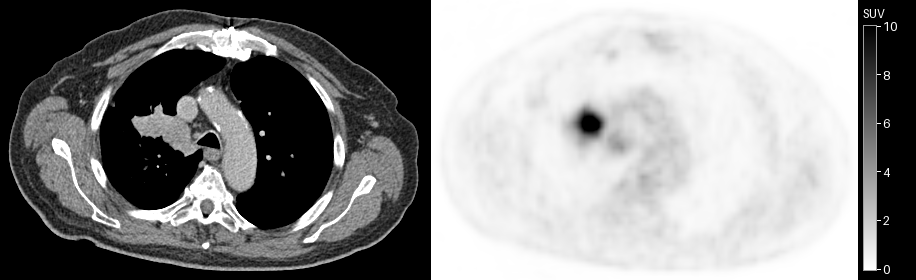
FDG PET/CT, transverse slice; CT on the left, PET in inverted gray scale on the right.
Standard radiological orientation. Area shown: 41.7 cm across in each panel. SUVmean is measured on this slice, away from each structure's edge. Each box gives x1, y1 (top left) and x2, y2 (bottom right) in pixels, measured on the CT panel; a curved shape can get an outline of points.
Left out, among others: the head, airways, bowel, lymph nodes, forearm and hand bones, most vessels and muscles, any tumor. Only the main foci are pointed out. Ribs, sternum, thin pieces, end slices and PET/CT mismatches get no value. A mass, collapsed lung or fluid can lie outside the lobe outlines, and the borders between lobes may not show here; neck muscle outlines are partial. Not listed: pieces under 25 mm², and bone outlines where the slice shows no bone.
Thoracic level.
The left lower lobe is at x1=238 y1=184 x2=312 y2=228, SUVmean 0.4. The right lower lobe is at x1=129 y1=198 x2=172 y2=208. Left upper lobe x1=230 y1=56 x2=333 y2=200: SUVmean 0.4. Right upper lobe x1=101 y1=50 x2=223 y2=202: SUVmean 0.6. Aorta, x1=200 y1=89 x2=256 y2=191, SUVmean 1.8. Left deep back muscles, x1=210 y1=226 x2=240 y2=246, SUVmean 1.1. The right deep back muscles are at x1=166 y1=221 x2=199 y2=243, SUVmean 1.0. Left scapula, outline 366,176 375,179 370,190 356,196 346,212 323,228 314,240 305,241 347,208 353,193, SUVmean 1.3. Right scapula, outline 55,138 62,140 69,149 80,190 102,213 117,220 118,226 93,218 93,208 77,189 67,160 53,148 52,141, SUVmean 1.1. Sternum: x1=208 y1=28 x2=253 y2=59. Vertebrae (parts of two levels) x1=190 y1=167 x2=228 y2=202 and outline 197,200 201,220 209,217 216,201 236,223 237,231 230,231 217,220 203,222 197,217 176,225 170,222 175,213 188,209 and x1=203 y1=241 x2=208 y2=248: SUVmean 2.1. Right ribs at x1=155 y1=39 x2=172 y2=55 and x1=92 y1=90 x2=109 y2=129 and x1=92 y1=160 x2=105 y2=186 and outline 187,189 191,196 190,201 168,220 147,219 132,214 136,210 140,212 168,207 180,200. Left ribs at x1=267 y1=43 x2=276 y2=54 and x1=309 y1=78 x2=333 y2=111 and x1=334 y1=135 x2=343 y2=166 and outline 329,192 331,195 322,211 302,228 292,231 304,213 308,212 and outline 229,197 231,197 232,205 236,211 254,226 243,229 238,225 224,207 224,203.
A focus of increased uptake lies in the right lung field, in or next to the right upper lobe, at x1=139 y1=106 x2=175 y2=143; peak above SUV 10, the top of the scale. Focal uptake in the chest, right of the midline, next to the right upper lobe, at x1=179 y1=138 x2=193 y2=150: peak SUV 4.1 in this picture.